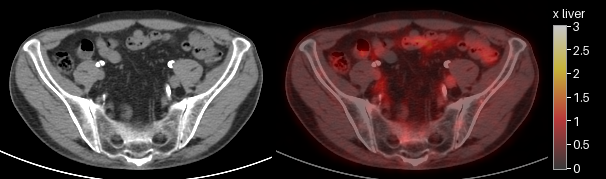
18F-FDG PET/CT, transverse slice; left: CT; right: fused PET/CT.
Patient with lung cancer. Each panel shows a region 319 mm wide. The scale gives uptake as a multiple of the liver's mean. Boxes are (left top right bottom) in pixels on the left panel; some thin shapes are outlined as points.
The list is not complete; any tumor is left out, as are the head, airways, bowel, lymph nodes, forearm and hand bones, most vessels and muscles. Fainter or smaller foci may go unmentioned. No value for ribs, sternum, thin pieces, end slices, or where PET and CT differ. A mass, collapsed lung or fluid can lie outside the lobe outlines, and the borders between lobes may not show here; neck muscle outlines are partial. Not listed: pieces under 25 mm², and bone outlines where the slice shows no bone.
Pelvis.
Outlined structures:
- Left iliac artery: (168 61 174 67)
- Right iliac artery: (96 61 103 66)
- Left iliac vein: (169 76 179 87)
- Right iliac vein: (97 70 103 79)
- Left gluteus maximus: outline 228,118 231,118 229,127 214,143 191,158 179,157 181,152 211,135
- Right gluteus maximus: outline 41,120 75,143 90,149 103,161 96,163 75,154 49,134; about 0.3 x liver
- Left gluteus medius: outline 249,60 255,67 252,85 216,121 207,134 199,136 197,131 205,113 237,79; about 0.4 x liver
- Right gluteus medius: outline 20,63 25,65 37,83 67,114 74,125 73,134 68,135 58,129 25,96 16,75; about 0.3 x liver
- Right gluteus minimus: (27 57 53 94)
- Left iliopsoas muscle: (173 55 230 93); about 0.4 x liver
- Right iliopsoas muscle: (45 60 98 95); about 0.4 x liver
- Left iliac bone: outline 236,38 246,40 249,43 248,49 243,53 231,79 204,109 190,139 180,147 179,126 187,106 185,101 205,93 221,78 232,60 233,41; about 0.3 x liver
- Right iliac bone: outline 32,39 38,41 42,61 54,81 67,93 89,102 88,110 96,134 96,146 93,148 82,137 65,103 42,79 32,58 24,50 24,45; about 0.2 x liver
- Sacrum: (90 101 185 165); about 0.3 x liver